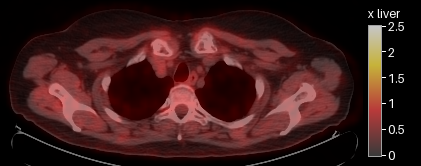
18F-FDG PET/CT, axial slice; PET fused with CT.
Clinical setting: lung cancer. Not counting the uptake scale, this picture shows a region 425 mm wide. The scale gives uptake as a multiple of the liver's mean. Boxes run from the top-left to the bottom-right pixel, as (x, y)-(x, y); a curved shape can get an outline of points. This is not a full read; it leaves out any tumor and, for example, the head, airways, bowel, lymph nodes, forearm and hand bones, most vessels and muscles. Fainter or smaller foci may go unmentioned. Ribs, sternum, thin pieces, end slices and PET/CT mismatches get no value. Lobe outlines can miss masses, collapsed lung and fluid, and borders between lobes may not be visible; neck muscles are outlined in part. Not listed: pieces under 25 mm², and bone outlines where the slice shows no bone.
Lower neck and top of the chest.
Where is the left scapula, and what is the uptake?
Outline (304, 83) (312, 87) (315, 96) (298, 106) (299, 121) (282, 134) (290, 117) (285, 111) (273, 111) (283, 99) (294, 94); mean uptake 0.5 times the liver's.
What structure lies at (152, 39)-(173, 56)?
Right clavicle, mean uptake 0.6 times the liver's.
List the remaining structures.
Right upper lobe: (110, 61)-(172, 119); mean uptake 0.3 times the liver's
Left ribs: (224, 57)-(240, 68) and (255, 79)-(262, 98) and outline (196, 100) (207, 113) (226, 123) (243, 120) (248, 116) (252, 117) (240, 126) (224, 126) (208, 120) (197, 110) (195, 107)
Right ribs: (128, 52)-(144, 66) and (102, 76)-(109, 91) and (161, 99)-(169, 108) and (105, 108)-(122, 121)
Right deep back muscles: (153, 119)-(176, 136); mean uptake 0.4 times the liver's
Left deep back muscles: (184, 121)-(205, 137); mean uptake 0.5 times the liver's
Right scapula: outline (54, 82) (93, 111) (80, 109) (72, 114) (72, 120) (79, 130) (73, 129) (65, 118) (61, 100) (49, 92) (49, 86); mean uptake 0.5 times the liver's
Left clavicle: (194, 33)-(217, 52); mean uptake 0.5 times the liver's
Left upper lobe: (196, 63)-(254, 120); mean uptake 0.2 times the liver's
Vertebrae (parts of two levels): (170, 85)-(194, 99) and (155, 100)-(206, 124)